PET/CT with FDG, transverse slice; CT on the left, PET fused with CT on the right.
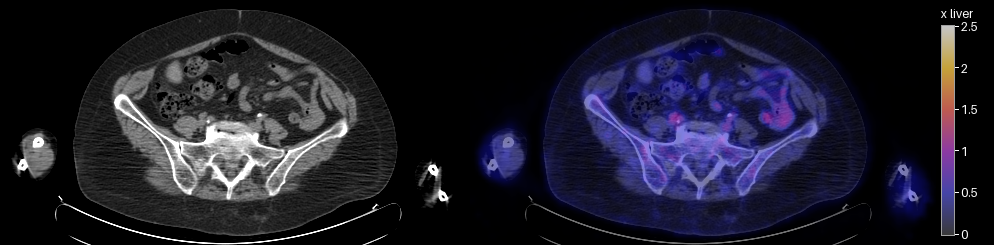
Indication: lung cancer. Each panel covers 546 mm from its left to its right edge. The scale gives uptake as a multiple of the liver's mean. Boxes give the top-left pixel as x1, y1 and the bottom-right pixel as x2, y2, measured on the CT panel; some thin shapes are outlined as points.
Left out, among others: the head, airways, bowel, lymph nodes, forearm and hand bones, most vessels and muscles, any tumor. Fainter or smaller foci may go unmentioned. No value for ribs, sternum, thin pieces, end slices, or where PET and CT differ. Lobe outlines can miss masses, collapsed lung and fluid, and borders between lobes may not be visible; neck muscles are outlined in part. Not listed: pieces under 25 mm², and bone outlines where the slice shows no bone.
Pelvic level.
[{"structure": "liver", "location": "x1=166 y1=62 x2=181 y2=83"}, {"structure": "left iliac artery", "location": "x1=257 y1=114 x2=264 y2=120"}, {"structure": "right iliac artery", "location": "x1=199 y1=113 x2=206 y2=117"}, {"structure": "left iliac vein", "location": "x1=248 y1=121 x2=261 y2=131"}, {"structure": "right iliac vein", "location": "x1=198 y1=118 x2=206 y2=127"}, {"structure": "left deep back muscles", "location": "x1=235 y1=175 x2=263 y2=200", "uptake": "mean uptake 0.3 times the liver's"}, {"structure": "right deep back muscles", "location": "x1=197 y1=180 x2=223 y2=199", "uptake": "mean uptake 0.4 times the liver's"}, {"structure": "right gluteus maximus", "location": "x1=146 y1=167 x2=173 y2=192", "uptake": "mean uptake 0.3 times the liver's"}, {"structure": "left gluteus medius", "location": "x1=290 y1=139 x2=339 y2=177", "uptake": "mean uptake 0.3 times the liver's"}, {"structure": "right gluteus medius", "location": "outline 119,113 157,142 169,161 167,171 130,141 118,121", "uptake": "mean uptake 0.4 times the liver's"}, {"structure": "left psoas", "location": "x1=263 y1=119 x2=285 y2=141", "uptake": "mean uptake 0.3 times the liver's"}, {"structure": "left iliacus", "location": "x1=290 y1=144 x2=299 y2=147"}, {"structure": "right psoas", "location": "x1=175 y1=117 x2=197 y2=135", "uptake": "mean uptake 0.4 times the liver's"}, {"structure": "right iliacus", "location": "x1=153 y1=125 x2=178 y2=139"}, {"structure": "left ilium", "location": "outline 340,121 345,122 346,132 303,153 286,173 278,191 271,195 266,182 287,153 309,143", "uptake": "mean uptake 0.6 times the liver's"}, {"structure": "right ilium", "location": "outline 120,94 125,95 157,131 178,143 179,153 196,179 189,194 174,180 171,162 159,139 116,108 114,102", "uptake": "mean uptake 0.6 times the liver's"}, {"structure": "sacrum", "location": "outline 212,131 254,135 260,145 282,150 283,154 271,159 264,166 254,164 232,187 230,196 227,197 226,184 218,178 212,178 213,168 210,165 200,173 195,162 181,153 180,143 201,143", "uptake": "mean uptake 0.6 times the liver's"}]